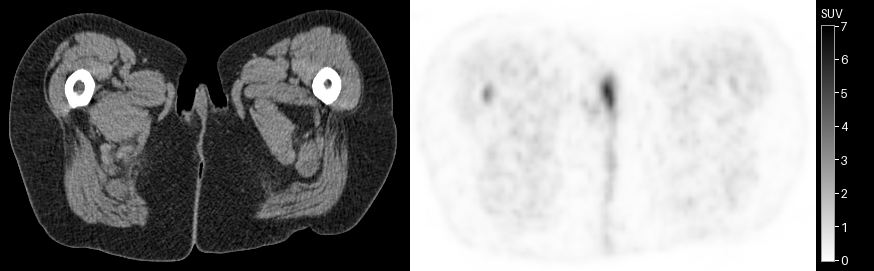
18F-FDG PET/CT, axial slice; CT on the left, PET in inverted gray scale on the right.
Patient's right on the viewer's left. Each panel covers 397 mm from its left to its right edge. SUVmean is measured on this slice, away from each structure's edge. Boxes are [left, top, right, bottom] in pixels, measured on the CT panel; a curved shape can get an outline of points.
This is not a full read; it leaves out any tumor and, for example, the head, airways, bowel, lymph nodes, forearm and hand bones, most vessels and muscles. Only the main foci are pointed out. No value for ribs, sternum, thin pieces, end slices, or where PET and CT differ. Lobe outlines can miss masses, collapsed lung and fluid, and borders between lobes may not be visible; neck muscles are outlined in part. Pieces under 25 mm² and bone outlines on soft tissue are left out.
Level of the upper thighs, below the pelvic bones.
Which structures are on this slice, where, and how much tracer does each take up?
The left gluteus maximus is at [267, 180, 329, 214], SUVmean 0.5. The right gluteus maximus is at [65, 135, 144, 224], SUVmean 0.6. The left femur is at [312, 67, 340, 104], SUVmean 0.9. Right femur [65, 69, 94, 107]: SUVmean 1.4.
There is a focus of increased uptake in the region below the hip bones, left of the midline (peak SUV 5.8 in this picture), at [193, 83, 202, 105].